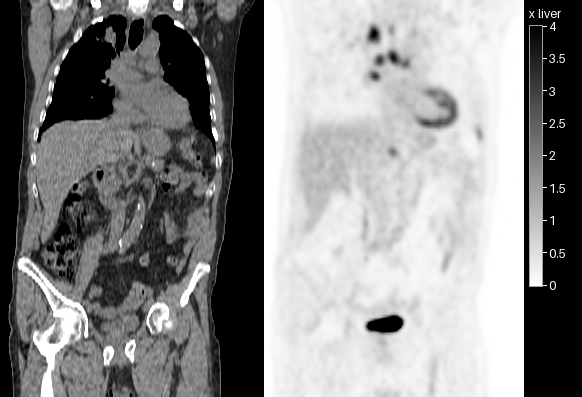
FDG PET/CT, coronal reformat; CT on the left, PET in inverted gray scale on the right.
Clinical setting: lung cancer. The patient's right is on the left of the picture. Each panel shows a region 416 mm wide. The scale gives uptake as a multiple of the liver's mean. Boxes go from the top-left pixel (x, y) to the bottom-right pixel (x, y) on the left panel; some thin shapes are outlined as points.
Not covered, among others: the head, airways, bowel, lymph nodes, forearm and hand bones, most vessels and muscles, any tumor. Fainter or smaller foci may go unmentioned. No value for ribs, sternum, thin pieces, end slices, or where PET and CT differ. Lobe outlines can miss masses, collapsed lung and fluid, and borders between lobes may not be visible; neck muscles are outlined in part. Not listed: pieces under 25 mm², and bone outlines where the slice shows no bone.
The plane lies in the middle of the trunk.
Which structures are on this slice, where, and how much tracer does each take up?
Anatomy and uptake:
- Urinary bladder: (102, 316) to (138, 330); peak above 4 times the liver's mean, the top of the scale
- Liver: (36, 119) to (133, 243); mean uptake on this slice 1.0 times the whole liver's mean
- Left lower lobe: outline (199, 119) (201, 119) (202, 122) (209, 122) (211, 137) (213, 138) (214, 143) (209, 137) (208, 133) (204, 133) (200, 127) (196, 127) (194, 124) (194, 122) (198, 122)
- Right lower lobe: (39, 72) to (112, 133); mean uptake 0.3 times the liver's
- Right middle lobe: outline (62, 66) (63, 69) (69, 69) (70, 66) (88, 66) (89, 69) (102, 69) (99, 80) (102, 84) (106, 84) (108, 81) (109, 87) (114, 88) (113, 96) (105, 96) (104, 93) (100, 93) (99, 88) (94, 87) (90, 78) (86, 77) (85, 74) (77, 74) (76, 71) (62, 71) (59, 74)
- Left upper lobe: (153, 16) to (210, 121); mean uptake 0.3 times the liver's
- Right upper lobe: (62, 16) to (126, 71); mean uptake 0.4 times the liver's
- Pancreas: (146, 156) to (163, 171) and (105, 172) to (120, 193); mean uptake 0.5 times the liver's
- Stomach: (141, 131) to (170, 158); mean uptake 0.9 times the liver's
- Myocardium: outline (166, 91) (180, 94) (188, 103) (190, 118) (188, 124) (185, 124) (184, 127) (174, 127) (173, 130) (168, 130) (167, 127) (156, 127) (155, 124) (149, 124) (146, 121) (145, 116) (150, 116) (155, 122) (162, 122) (163, 125) (176, 125) (177, 122) (182, 121) (184, 115) (182, 103) (178, 99) (174, 99) (173, 96) (163, 96); peak uptake 3.0 times the liver's mean
- Left atrium: (122, 84) to (159, 112); mean uptake 1.0 times the liver's
- Right atrium: (116, 100) to (139, 121); mean uptake 0.8 times the liver's
- Left ventricle: (147, 97) to (183, 124); mean uptake 1.2 times the liver's
- Aorta: (122, 194) to (145, 243) and (139, 38) to (159, 55); mean uptake 0.8 times the liver's
- Left common iliac artery: (119, 244) to (128, 252)
- Left iliac artery: (148, 297) to (153, 302)
- Right iliac artery: (103, 247) to (108, 252)
- Right common iliac artery: (119, 241) to (122, 246)
- Right external iliac artery: (83, 300) to (88, 302)
- Left external iliac vein: (144, 303) to (151, 312)
- Right external iliac vein: (86, 303) to (91, 312)
- Inferior vena cava: (109, 206) to (124, 246) and (109, 109) to (129, 140) and (110, 150) to (123, 171); mean uptake 0.8 times the liver's
- Pulmonary artery: (113, 66) to (139, 80) and (145, 59) to (158, 74); mean uptake 0.8 times the liver's
- Right gluteus medius: (16, 281) to (33, 330); mean uptake 0.4 times the liver's
- Left gluteus minimus: (197, 278) to (203, 290)
- Right gluteus minimus: (26, 275) to (46, 321); mean uptake 0.4 times the liver's
- Left iliopsoas: (159, 275) to (192, 343); mean uptake 0.3 times the liver's
- Right iliopsoas: outline (97, 234) (101, 238) (101, 246) (91, 277) (88, 283) (85, 284) (80, 302) (71, 302) (70, 299) (67, 299) (66, 296) (63, 296) (53, 287) (53, 284) (47, 280) (45, 275) (57, 278) (58, 281) (63, 281) (64, 284) (74, 284) (83, 247) (89, 238) (96, 238) and (56, 356) to (59, 362); mean uptake 0.4 times the liver's
- Left ilium, acetabulum and superior pubic ramus: (146, 303) to (168, 333); mean uptake 0.4 times the liver's
- Left ilium: outline (200, 263) (208, 266) (208, 271) (201, 274) (198, 280) (195, 281) (187, 302) (181, 305) (182, 294) (188, 290) (190, 281); mean uptake 0.2 times the liver's
- Left pubic bone: (125, 341) to (134, 362)
- Right ilium and acetabulum: outline (23, 256) (26, 259) (30, 259) (30, 265) (36, 266) (40, 274) (46, 278) (58, 294) (66, 297) (67, 300) (71, 300) (72, 303) (79, 303) (82, 306) (87, 319) (87, 337) (84, 337) (83, 328) (79, 327) (77, 321) (72, 321) (71, 318) (55, 318) (51, 303) (48, 302) (41, 284) (30, 274) (27, 274) (26, 271) (22, 271) (19, 268) (19, 259) (22, 259); mean uptake 0.5 times the liver's
- Right pubic bone: (103, 347) to (113, 365)
- Left clavicle: (174, 0) to (182, 8)
- Right clavicle: (91, 0) to (99, 8)
- Left femur: (164, 319) to (172, 330)
- Right femur: (33, 313) to (80, 396); mean uptake 0.2 times the liver's
- Right humerus: (51, 0) to (72, 8); mean uptake 0.2 times the liver's
- Vertebra: (129, 0) to (148, 12); mean uptake 0.8 times the liver's
- Right ribs: (92, 16) to (102, 24) and (74, 31) to (81, 43) and (62, 50) to (67, 58) and (55, 66) to (58, 74) and (49, 81) to (52, 90) and (46, 97) to (50, 105) and (40, 113) to (44, 121) and (34, 128) to (37, 140) and (31, 153) to (35, 165) and (33, 184) to (36, 196)
- Left ribs: (174, 22) to (182, 27) and (193, 38) to (198, 46) and (204, 59) to (208, 68) and (207, 75) to (210, 83) and (210, 94) to (214, 105) and (210, 109) to (214, 121) and (212, 128) to (217, 140) and (216, 156) to (220, 165) and (209, 184) to (214, 190)
Focal uptake in the right lung field, in or next to the right upper lobe, at (103, 25) to (116, 43): peak above 4 times the liver's mean, the top of the scale. An area of increased uptake lies in the chest, near the midline, next to the right upper lobe and the pulmonary artery, covering (109, 50) to (145, 68); peak uptake 3.8 times the liver's mean. Focal uptake in the chest, near the midline, next to the pulmonary artery and the right middle lobe, at (104, 69) to (115, 80): peak uptake 3.3 times the liver's mean. Focal uptake in the chest, near the midline, next to the right upper lobe, at (125, 25) to (129, 33): peak uptake 1.6 times the liver's mean.